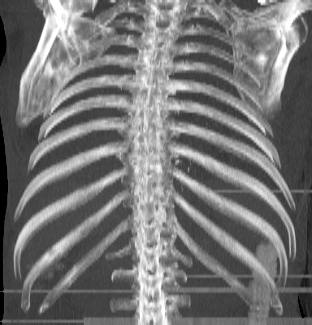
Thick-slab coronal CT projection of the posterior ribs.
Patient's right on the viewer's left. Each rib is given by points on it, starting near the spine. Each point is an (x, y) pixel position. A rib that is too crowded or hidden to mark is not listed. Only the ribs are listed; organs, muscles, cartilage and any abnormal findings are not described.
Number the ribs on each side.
Right 1st rib: (119, 3)
Right 2nd rib: (137, 10)
Right 3rd rib: (133, 25)
Right 4th rib: (131, 41)
Right 5th rib: (127, 59) (106, 60) (84, 70)
Right 6th rib: (123, 79) (102, 81) (81, 86)
Right 7th rib: (120, 99) (100, 100) (78, 107)
Right 8th rib: (119, 123) (98, 125) (77, 131)
Right 9th rib: (119, 148) (98, 153) (78, 162)
Right 10th rib: (120, 173) (100, 184) (80, 195)
Right 11th rib: (122, 196) (102, 212) (82, 230)
Right 12th rib: (123, 226) (103, 244) (82, 264)
Left 1st rib: (197, 4) (216, 10)
Left 2nd rib: (195, 13) (214, 19)
Left 3rd rib: (191, 30) (211, 32) (229, 43)
Left 4th rib: (188, 48) (208, 49) (228, 57)
Left 5th rib: (184, 65) (205, 66) (224, 75)
Left 6th rib: (181, 85) (202, 87) (221, 95)
Left 7th rib: (178, 105) (199, 109) (219, 117)
Left 8th rib: (177, 127) (198, 131) (219, 141)
Left 9th rib: (177, 149) (199, 158) (220, 169)
Left 10th rib: (179, 175) (200, 189) (222, 204)
Left 11th rib: (180, 201) (202, 220) (224, 238)
Left 12th rib: (182, 234) (203, 256) (224, 273)